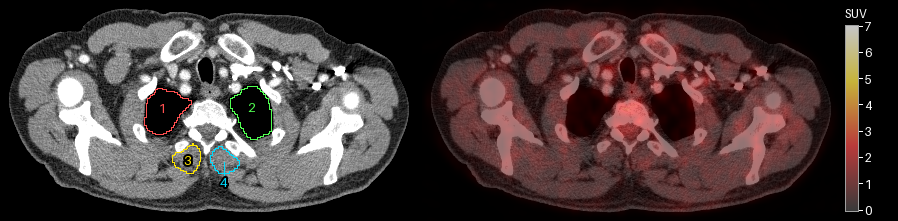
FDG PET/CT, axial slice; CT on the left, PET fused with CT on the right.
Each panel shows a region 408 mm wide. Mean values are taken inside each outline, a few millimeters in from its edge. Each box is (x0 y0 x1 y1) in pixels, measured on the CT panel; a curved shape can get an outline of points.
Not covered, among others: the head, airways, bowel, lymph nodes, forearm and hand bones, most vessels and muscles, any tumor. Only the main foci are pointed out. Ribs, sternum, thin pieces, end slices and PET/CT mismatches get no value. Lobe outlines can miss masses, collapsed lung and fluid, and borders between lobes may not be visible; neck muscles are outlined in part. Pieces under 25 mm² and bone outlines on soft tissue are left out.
Level of the thoracic inlet.
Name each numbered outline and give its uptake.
1: upper lobe of the right lung, mean SUV 0.5
2: upper lobe of the left lung, mean SUV 0.5
3: right paraspinal muscles, mean SUV 0.6
4: left paraspinal muscles, mean SUV 1.0
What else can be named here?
Left lobe of the thyroid: (207 48 217 56)
Right lobe of the thyroid: (188 52 200 61)
Left clavicle: (220 35 255 64); mean SUV 1.4
Right clavicle: (159 31 198 62); mean SUV 1.1
Left humerus: (339 89 360 111)
Right humerus: (56 76 84 107); mean SUV 0.8
Left scapula: outline 336,105 349,112 358,112 362,124 342,135 343,151 336,179 325,183 331,161 329,151 324,148 300,150 310,142 312,135 328,124; mean SUV 1.3
Right scapula: outline 85,100 89,103 91,116 107,128 117,142 100,139 90,142 88,174 79,168 75,148 78,129 59,115 61,107 73,108; mean SUV 1.1
Vertebrae (parts of two levels): (189 100 226 127) and (189 129 200 136) and (215 131 226 139) and (189 134 213 153) and (175 141 188 151) and (226 141 239 154); mean SUV 2.2
Right ribs: (138 78 156 99) and (133 125 146 140)
Left ribs: (260 80 280 102) and (226 124 254 156) and (272 129 283 144)